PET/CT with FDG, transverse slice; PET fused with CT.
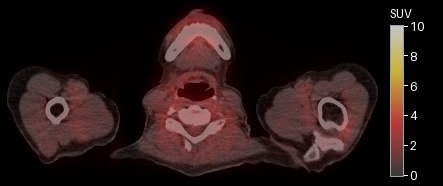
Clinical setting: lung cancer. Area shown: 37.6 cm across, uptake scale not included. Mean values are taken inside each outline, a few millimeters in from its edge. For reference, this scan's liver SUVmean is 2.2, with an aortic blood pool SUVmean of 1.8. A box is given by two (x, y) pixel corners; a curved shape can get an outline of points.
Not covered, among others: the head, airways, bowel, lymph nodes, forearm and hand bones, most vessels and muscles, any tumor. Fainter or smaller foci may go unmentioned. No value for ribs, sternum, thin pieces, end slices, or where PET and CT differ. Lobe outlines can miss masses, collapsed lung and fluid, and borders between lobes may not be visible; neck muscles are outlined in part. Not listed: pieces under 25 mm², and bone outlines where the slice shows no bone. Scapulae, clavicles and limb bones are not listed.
Level of the middle cervical spine.
[{"structure": "left deep back muscles (part)", "location": "(205, 147)-(213, 154)"}, {"structure": "cervical vertebrae (parts of two levels)", "location": "(178, 106)-(208, 123) and (168, 108)-(174, 114) and (200, 115)-(208, 123) and outline (168, 118) (176, 121) (192, 138) (199, 137) (206, 127) (215, 121) (225, 122) (219, 130) (197, 142) (192, 142) (181, 133) (168, 128) (166, 126) and (185, 141)-(190, 150)"}]